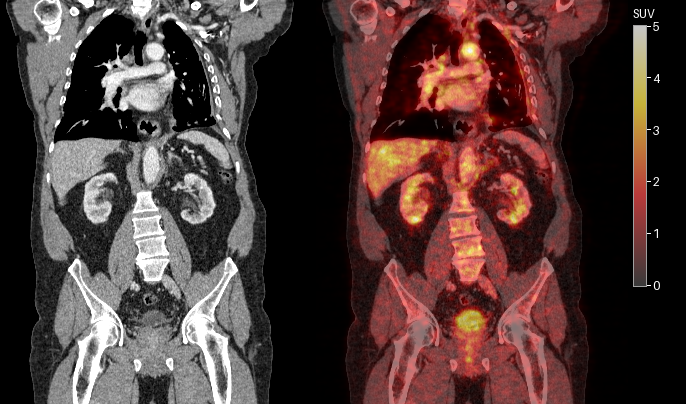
PET/CT with FDG, coronal reformat; left: CT; right: fused PET/CT.
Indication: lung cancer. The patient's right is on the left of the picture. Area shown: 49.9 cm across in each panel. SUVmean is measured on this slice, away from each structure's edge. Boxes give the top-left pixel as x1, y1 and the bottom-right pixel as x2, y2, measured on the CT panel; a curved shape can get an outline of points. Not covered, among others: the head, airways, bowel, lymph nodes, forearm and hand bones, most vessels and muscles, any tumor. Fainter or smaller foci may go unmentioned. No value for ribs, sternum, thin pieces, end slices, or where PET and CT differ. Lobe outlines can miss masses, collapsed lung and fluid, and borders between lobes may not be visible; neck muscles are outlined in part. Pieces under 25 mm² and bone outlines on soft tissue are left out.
The plane lies in the middle of the trunk.
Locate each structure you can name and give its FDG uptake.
Structures:
- Left adrenal: x1=168 y1=151 x2=179 y2=163
- Right adrenal: x1=113 y1=145 x2=123 y2=153
- Bladder: x1=141 y1=310 x2=165 y2=324; SUV up to 4.4 here
- Left kidney: x1=181 y1=173 x2=215 y2=223; mean SUV 2.3
- Right kidney: x1=83 y1=173 x2=115 y2=223; mean SUV 2.6
- Liver: x1=51 y1=137 x2=119 y2=204; mean SUV 2.6
- Lower lobe of the left lung: x1=172 y1=104 x2=209 y2=130 and x1=200 y1=117 x2=214 y2=125
- Lower lobe of the right lung: x1=54 y1=97 x2=137 y2=140 and x1=113 y1=94 x2=118 y2=106; mean SUV 0.3
- Middle lobe of the right lung: x1=65 y1=78 x2=104 y2=105; mean SUV 0.6
- Upper lobe of the left lung: x1=163 y1=21 x2=209 y2=108; mean SUV 0.7
- Upper lobe of the right lung: x1=71 y1=14 x2=134 y2=80; mean SUV 0.5
- Pancreas: x1=200 y1=170 x2=206 y2=173
- Spleen: outline 191,130 203,132 217,139 228,153 229,167 224,167 203,144 193,143 178,137 182,132; mean SUV 1.4
- Left atrium: x1=129 y1=83 x2=159 y2=109; mean SUV 2.1
- Aorta: x1=143 y1=145 x2=158 y2=183 and x1=146 y1=42 x2=163 y2=58; mean SUV 2.5 away from the focus
- Left iliac vein: x1=162 y1=274 x2=180 y2=298; mean SUV 1.7
- Portal or splenic vein: x1=197 y1=155 x2=201 y2=161
- Pulmonary artery: outline 153,61 161,61 164,64 164,71 161,75 143,73 142,75 124,79 114,88 110,86 110,77 115,72 123,71 126,67 146,67; mean SUV 2.3
- Left gluteus medius: x1=230 y1=274 x2=248 y2=326; mean SUV 0.9
- Right gluteus medius: x1=53 y1=276 x2=73 y2=335; mean SUV 0.9
- Left gluteus minimus: x1=216 y1=283 x2=231 y2=327; mean SUV 1.0
- Right gluteus minimus: x1=72 y1=280 x2=86 y2=326; mean SUV 0.9
- Left iliopsoas muscle: outline 164,211 170,216 187,249 190,278 197,273 205,273 219,262 223,264 223,273 215,285 191,305 188,303 182,288 175,281 169,266 171,254 166,241 167,232 161,221; mean SUV 0.9
- Right iliopsoas muscle: x1=82 y1=216 x2=135 y2=307; mean SUV 1.0
- Left iliac bone and acetabulum: outline 227,257 231,258 236,271 229,278 217,303 213,307 213,320 209,322 200,319 193,322 187,329 187,341 183,342 183,318 218,283 224,273; mean SUV 1.2
- Left ischiopubic ramus: x1=165 y1=357 x2=172 y2=369
- Right iliac bone and acetabulum: outline 76,258 81,265 79,267 81,279 97,297 114,310 119,319 121,323 121,345 115,330 111,326 91,322 91,310 75,278 68,271 68,267; mean SUV 1.2
- Right ischiopubic ramus: x1=134 y1=359 x2=140 y2=371
- Left clavicle: x1=191 y1=1 x2=199 y2=10
- Right clavicle: x1=78 y1=0 x2=92 y2=7
- Left femur: x1=186 y1=318 x2=230 y2=403; mean SUV 0.9
- Right femur: x1=73 y1=321 x2=117 y2=403; mean SUV 0.9
- Left humerus: x1=240 y1=0 x2=256 y2=11; mean SUV 1.4
- Right humerus: x1=34 y1=0 x2=61 y2=25; mean SUV 0.9
- Right scapula: x1=44 y1=17 x2=60 y2=40 and x1=69 y1=6 x2=77 y2=15; mean SUV 0.9
- Vertebrae (parts of six levels): x1=132 y1=0 x2=151 y2=6 and x1=135 y1=7 x2=148 y2=15 and x1=132 y1=192 x2=156 y2=212 and x1=132 y1=216 x2=163 y2=238 and x1=136 y1=237 x2=168 y2=259 and x1=136 y1=259 x2=168 y2=279; mean SUV 2.3
- Right ribs: x1=103 y1=9 x2=112 y2=15 and x1=86 y1=26 x2=92 y2=32 and x1=75 y1=40 x2=81 y2=46 and x1=70 y1=52 x2=75 y2=60 and x1=66 y1=68 x2=70 y2=75 and x1=65 y1=82 x2=69 y2=88 and x1=60 y1=96 x2=64 y2=103 and x1=54 y1=119 x2=59 y2=126 and x1=49 y1=142 x2=52 y2=151 and x1=47 y1=173 x2=48 y2=180
- Left ribs: x1=176 y1=22 x2=185 y2=28 and x1=195 y1=40 x2=201 y2=45 and x1=204 y1=53 x2=208 y2=60 and x1=208 y1=65 x2=213 y2=73 and x1=212 y1=76 x2=217 y2=81 and x1=214 y1=85 x2=218 y2=92 and x1=214 y1=96 x2=219 y2=106 and x1=216 y1=115 x2=219 y2=118 and x1=223 y1=128 x2=229 y2=137 and x1=236 y1=162 x2=238 y2=171
On PET there is increased uptake at x1=146 y1=316 x2=149 y2=319, x1=155 y1=312 x2=160 y2=313 and x1=155 y1=320 x2=159 y2=324, in or next to the bladder (highest among them: SUV up to 4.4 here). On PET there is increased uptake at x1=196 y1=214 x2=198 y2=219, in or next to the left kidney (SUV up to 4.3 here). Increased uptake in or close to the right kidney lies at x1=97 y1=217 x2=101 y2=220; SUV up to 4.8 here.
A focus of increased uptake lies in the aorta, at x1=149 y1=47 x2=156 y2=52; peak above the display maximum of SUV 5.